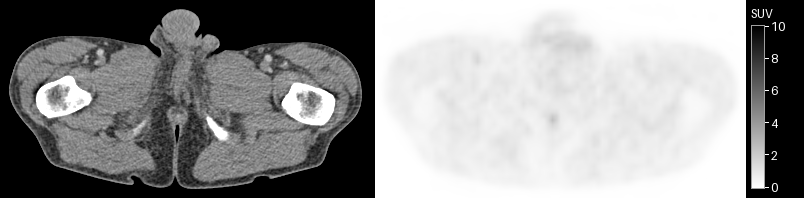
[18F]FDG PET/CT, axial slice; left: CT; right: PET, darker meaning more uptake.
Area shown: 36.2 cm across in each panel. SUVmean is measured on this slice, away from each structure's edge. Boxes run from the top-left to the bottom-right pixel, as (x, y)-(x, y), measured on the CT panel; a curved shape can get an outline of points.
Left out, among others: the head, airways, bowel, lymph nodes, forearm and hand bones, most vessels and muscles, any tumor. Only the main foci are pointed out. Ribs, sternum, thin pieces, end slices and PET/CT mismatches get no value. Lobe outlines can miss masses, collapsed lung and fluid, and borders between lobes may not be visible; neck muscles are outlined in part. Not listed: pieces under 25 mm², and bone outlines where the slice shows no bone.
The slice passes through the pelvis.
On this slice:
- Left gluteus maximus: (198, 131)-(310, 178); SUVmean 0.7
- Right gluteus maximus: (53, 127)-(149, 170); SUVmean 0.7
- Left iliopsoas: (275, 71)-(295, 87); SUVmean 0.9
- Right iliopsoas: (76, 71)-(87, 79)
- Left ischium: (207, 114)-(227, 139)
- Left femur: (281, 83)-(334, 124); SUVmean 0.6
- Right femur: (36, 76)-(91, 117); SUVmean 0.6